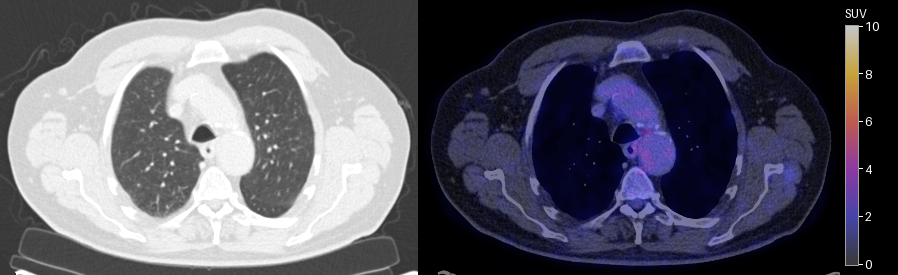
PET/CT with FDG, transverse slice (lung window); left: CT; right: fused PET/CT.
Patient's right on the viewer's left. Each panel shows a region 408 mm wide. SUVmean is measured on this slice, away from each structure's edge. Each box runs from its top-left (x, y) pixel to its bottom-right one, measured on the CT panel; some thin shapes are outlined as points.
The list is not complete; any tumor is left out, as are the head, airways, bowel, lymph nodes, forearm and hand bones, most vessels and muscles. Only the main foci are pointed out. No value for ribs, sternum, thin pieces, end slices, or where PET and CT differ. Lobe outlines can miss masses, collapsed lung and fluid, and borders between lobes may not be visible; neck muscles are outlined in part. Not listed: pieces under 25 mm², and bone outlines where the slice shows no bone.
Thoracic level.
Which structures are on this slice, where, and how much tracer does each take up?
Outlined structures:
Left lower lobe: (241, 189) to (291, 217)
Left upper lobe: (221, 52) to (314, 205); SUVmean 0.5
Right upper lobe: (110, 67) to (203, 217); SUVmean 0.6
Aorta: (194, 84) to (253, 174); SUVmean 2.2
Left deep back muscles: (221, 220) to (248, 240); SUVmean 0.8
Right deep back muscles: (180, 218) to (211, 240); SUVmean 0.7
Left scapula: outline (344, 164) (359, 164) (360, 170) (346, 176) (344, 192) (336, 204) (312, 225) (311, 235) (288, 244) (289, 238) (303, 233) (335, 201) (342, 189)
Right scapula: outline (74, 169) (81, 173) (84, 193) (102, 212) (127, 230) (142, 235) (144, 240) (119, 233) (119, 228) (83, 196) (79, 182) (74, 178) (64, 177) (64, 171)
Sternum: (188, 42) to (227, 66)
Vertebrae (parts of two levels): (197, 167) to (231, 199) and (217, 203) to (231, 216) and (198, 204) to (214, 216) and (198, 209) to (208, 216) and (234, 214) to (250, 223) and (211, 218) to (220, 243); SUVmean 2.1
Right ribs: outline (134, 63) (140, 66) (123, 87) (104, 143) (107, 115) (121, 83) and (109, 178) to (116, 194) and (167, 193) to (198, 225) and (123, 208) to (136, 219)
Left ribs: (272, 47) to (305, 94) and (314, 157) to (319, 174) and (303, 186) to (314, 199) and outline (233, 194) (239, 204) (261, 217) (296, 219) (286, 227) (254, 224) (232, 204) (230, 199)